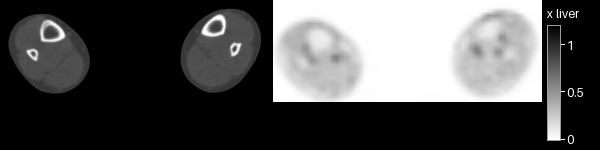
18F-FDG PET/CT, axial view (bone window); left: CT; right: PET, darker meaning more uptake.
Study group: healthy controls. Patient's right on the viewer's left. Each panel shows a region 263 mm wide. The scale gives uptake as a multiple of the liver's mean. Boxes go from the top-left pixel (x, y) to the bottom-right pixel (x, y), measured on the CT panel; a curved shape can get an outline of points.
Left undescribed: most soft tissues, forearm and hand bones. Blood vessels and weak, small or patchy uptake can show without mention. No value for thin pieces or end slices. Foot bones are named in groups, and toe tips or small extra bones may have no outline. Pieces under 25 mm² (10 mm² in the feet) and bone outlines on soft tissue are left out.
The slice passes through the lower legs.
The left fibula is at (229, 42) to (241, 56). The right fibula is at (26, 48) to (38, 61). The left tibia is at (201, 14) to (226, 38), mean uptake 0.1 times the liver's. Right tibia (39, 19) to (65, 43): mean uptake 0.2 times the liver's.